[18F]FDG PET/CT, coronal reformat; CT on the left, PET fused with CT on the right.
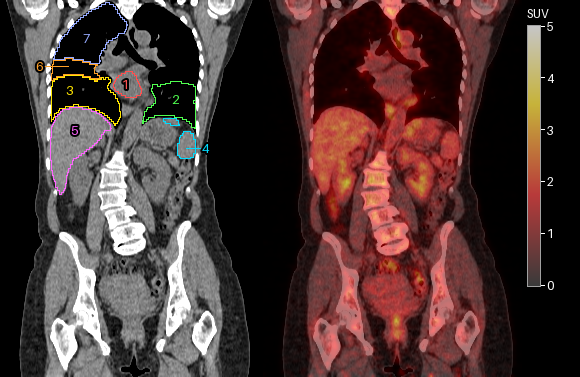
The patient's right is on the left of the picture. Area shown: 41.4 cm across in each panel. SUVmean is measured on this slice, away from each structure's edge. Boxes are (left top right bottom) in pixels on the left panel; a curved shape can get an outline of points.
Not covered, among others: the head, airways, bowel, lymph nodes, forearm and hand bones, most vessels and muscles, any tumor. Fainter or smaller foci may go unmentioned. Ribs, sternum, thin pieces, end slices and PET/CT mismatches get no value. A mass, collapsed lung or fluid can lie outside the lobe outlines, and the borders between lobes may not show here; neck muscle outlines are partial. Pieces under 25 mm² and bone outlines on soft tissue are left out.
The plane lies in the middle of the trunk.
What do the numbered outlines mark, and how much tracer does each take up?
1: left atrium, mean SUV 1.1
2: lower lobe of the left lung, mean SUV 0.5
3: lower lobe of the right lung, mean SUV 0.4
4: spleen, mean SUV 1.8
5: liver, mean SUV 2.1
6: middle lobe of the right lung, mean SUV 0.3
7: upper lobe of the right lung, mean SUV 0.4
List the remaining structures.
Right adrenal: (96 137 104 145)
Left kidney: (133 146 170 200); mean SUV 2.2
Right kidney: (69 156 90 205) and (90 150 100 162); mean SUV 2.2
Upper lobe of the left lung: (133 4 198 85); mean SUV 0.4
Pancreas: (168 156 178 166); mean SUV 1.8
Stomach with its contents: (141 118 175 145); mean SUV 1.9
Aorta: (122 109 143 147) and (135 32 150 46); mean SUV 1.5
Left iliac vein: (151 251 155 256)
Pulmonary artery: (100 58 124 70) and (140 49 160 63); mean SUV 1.1
Left gluteus medius: (183 229 216 308); mean SUV 0.7
Right gluteus medius: (46 240 72 320); mean SUV 0.7
Left gluteus minimus: outline 183,268 190,290 195,296 197,304 196,307 194,307 188,297 183,280
Right gluteus minimus: outline 76,274 78,288 75,303 68,314 59,316 64,312 69,301 69,296 73,290 73,278
Left psoas muscle: outline 130,173 134,181 142,189 150,206 151,226 149,221 143,217 138,204 130,196 130,186 127,179; mean SUV 0.7
Left iliacus muscle: (165 231 176 260); mean SUV 0.8
Right psoas muscle: (87 178 104 248); mean SUV 0.8
Right iliopsoas muscle: (76 238 96 267); mean SUV 0.9
Left iliac bone, acetabulum and ischium: outline 187,219 190,226 183,236 179,267 181,268 181,282 189,308 183,311 181,323 176,326 171,335 164,338 162,350 159,352 156,348 157,341 166,335 166,311 170,295 167,272 170,264 177,258 177,251 179,250 177,229 180,223; mean SUV 1.5
Right iliac bone, acetabulum and ischium: outline 59,233 68,233 72,236 76,242 80,262 94,272 92,297 97,313 99,333 101,340 109,349 108,353 104,355 98,341 83,327 83,317 73,308 79,292 79,270 73,251 69,244 59,237; mean SUV 1.5
Sacrum: (114 238 145 254); mean SUV 1.8
Left clavicle: (177 0 184 5)
Right clavicle: (68 0 76 7)
Left femur: (192 311 215 353) and (177 306 189 320); mean SUV 1.1
Right femur: (51 311 86 368); mean SUV 1.2
Left humerus: (208 0 233 14); mean SUV 0.7
Right humerus: (22 0 47 16); mean SUV 0.9
Left scapula: (208 9 217 18) and (191 0 196 5)
Right scapula: (32 9 47 20) and (57 0 62 8)
Vertebrae (parts of 7 levels): (118 0 137 5) and (120 6 134 18) and (106 152 127 168) and (100 169 125 187) and (98 189 125 209) and (105 206 136 228) and (111 223 143 245); mean SUV 2.2
Right ribs: (90 0 104 8) and (68 19 72 27) and (57 34 60 42) and (50 49 54 57) and (46 64 49 72) and (46 75 49 83) and (47 86 50 97) and (48 105 50 115) and (47 128 49 140) and (46 158 49 168) and (54 189 56 194)
Left ribs: (156 0 164 5) and (180 17 186 23) and (191 28 195 35) and (196 41 200 50) and (199 54 202 65) and (199 69 202 78) and (197 81 200 93) and (196 98 197 110) and (196 120 198 134) and (196 154 197 164) and (186 186 189 190)